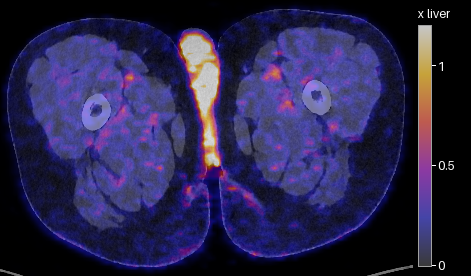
PET/CT with FDG, transverse slice; fused image.
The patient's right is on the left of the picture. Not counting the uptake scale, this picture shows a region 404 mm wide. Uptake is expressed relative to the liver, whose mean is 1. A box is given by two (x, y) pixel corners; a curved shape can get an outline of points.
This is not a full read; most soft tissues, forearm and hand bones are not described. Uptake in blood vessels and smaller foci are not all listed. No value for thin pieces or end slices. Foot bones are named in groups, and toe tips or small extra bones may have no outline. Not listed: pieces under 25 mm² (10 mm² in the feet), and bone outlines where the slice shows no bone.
The slice passes through the thighs.
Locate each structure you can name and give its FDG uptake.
Left femur (301, 79)-(331, 114): mean uptake 0.2 times the liver's. Right femur (82, 92)-(111, 129): mean uptake 0.2 times the liver's.
Increased uptake between the thighs covers (179, 34)-(219, 167) (peak over 1.2 x liver, where the scale ends).